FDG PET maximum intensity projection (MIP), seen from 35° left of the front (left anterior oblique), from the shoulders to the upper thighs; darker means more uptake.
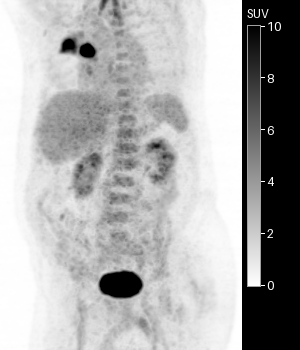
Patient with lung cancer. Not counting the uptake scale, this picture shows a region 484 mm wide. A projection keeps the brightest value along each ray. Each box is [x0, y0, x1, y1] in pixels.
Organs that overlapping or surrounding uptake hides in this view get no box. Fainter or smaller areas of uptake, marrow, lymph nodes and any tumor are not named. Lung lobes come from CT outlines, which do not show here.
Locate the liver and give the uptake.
At [33, 90, 127, 173]; around SUV 3.9 as projected.
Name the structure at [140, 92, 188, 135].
Spleen, around SUV 3.4 as projected.
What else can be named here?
Bladder: [96, 268, 144, 300]; peak above the display maximum of SUV 10
Left kidney: [140, 137, 177, 188]; SUV up to 9.6 here
Right kidney: [68, 151, 103, 200]; SUV up to 7.8 here
An area of increased uptake lies in the chest, right of the midline, covering [58, 31, 98, 62]; peak above the display maximum of SUV 10. Focal uptake in the lower neck, left of the midline, at [97, 0, 109, 15]: SUV up to 8.1 here. A focus of increased uptake lies in the lower neck or upper chest, near the midline, at [111, 0, 123, 26]; SUV up to 7.3 here. A focus of increased uptake lies over the spine, at [118, 142, 138, 154]; SUV up to 6.4 here. Focal uptake over the spine, at [116, 128, 133, 139]: SUV up to 6.3 here. There is a focus of increased uptake in the chest, right of the midline (SUV up to 5.9 here), at [85, 65, 93, 77].